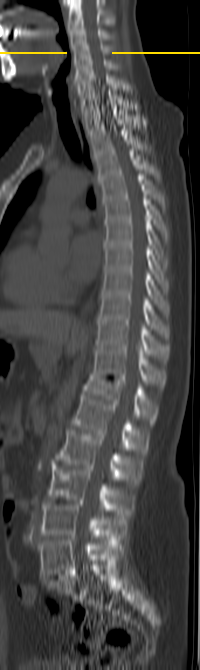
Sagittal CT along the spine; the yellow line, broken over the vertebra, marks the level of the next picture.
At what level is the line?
Level: C4.
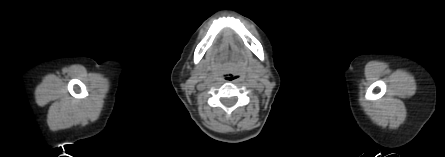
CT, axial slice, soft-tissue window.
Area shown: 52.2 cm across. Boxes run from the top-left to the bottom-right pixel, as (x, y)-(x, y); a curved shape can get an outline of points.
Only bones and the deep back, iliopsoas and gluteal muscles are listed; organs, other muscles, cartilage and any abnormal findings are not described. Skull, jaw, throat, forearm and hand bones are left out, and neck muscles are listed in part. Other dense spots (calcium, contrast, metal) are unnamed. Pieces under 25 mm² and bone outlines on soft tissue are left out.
[{"structure": "C4 vertebra", "location": "(208, 83)-(248, 114)"}, {"structure": "left humerus", "location": "(366, 81)-(386, 99)"}, {"structure": "right humerus", "location": "(68, 79)-(86, 97)"}]